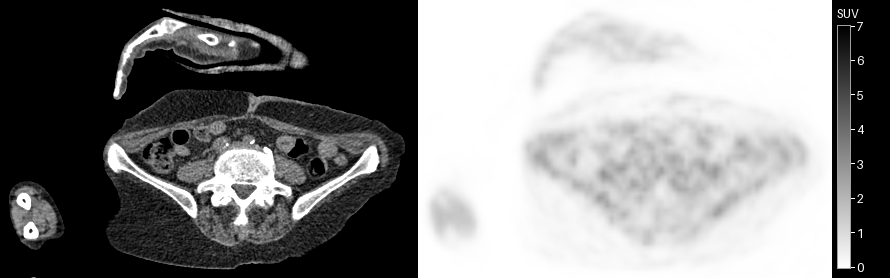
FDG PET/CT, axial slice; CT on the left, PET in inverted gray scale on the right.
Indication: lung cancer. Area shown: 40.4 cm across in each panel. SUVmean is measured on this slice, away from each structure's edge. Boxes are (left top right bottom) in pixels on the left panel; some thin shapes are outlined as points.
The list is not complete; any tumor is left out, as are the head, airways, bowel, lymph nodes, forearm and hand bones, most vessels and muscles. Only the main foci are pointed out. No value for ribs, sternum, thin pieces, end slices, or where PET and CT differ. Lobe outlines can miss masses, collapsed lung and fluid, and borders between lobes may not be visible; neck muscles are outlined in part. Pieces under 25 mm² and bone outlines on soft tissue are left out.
Lower abdomen, at the iliac crests.
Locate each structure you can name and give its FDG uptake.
Left common iliac artery at (244 135 254 143). Right common iliac artery at (213 136 228 147). Left common iliac vein: (232 141 246 146). The right common iliac vein is at (215 148 223 151). Left deep back muscles (250 209 289 241): SUVmean 1.1. The right deep back muscles are at (199 204 235 243), SUVmean 1.1. Left gluteus medius at (326 179 357 201). The right gluteus medius is at (136 181 172 201). Left psoas, (276 158 303 183), SUVmean 2.3. Right psoas (178 158 212 181): SUVmean 2.2. The left ilium is at outline 370,145 374,145 379,158 371,172 350,178 316,201 302,217 297,220 292,217 293,205 301,196 348,172, SUVmean 1.8. The right ilium is at outline 112,144 117,144 142,172 188,192 197,209 195,217 162,189 125,169 112,169 107,161, SUVmean 2.0. Vertebrae (parts of two levels), (198 148 291 221) and (221 198 229 203) and (256 199 263 204) and (235 218 243 223), SUVmean 1.9.